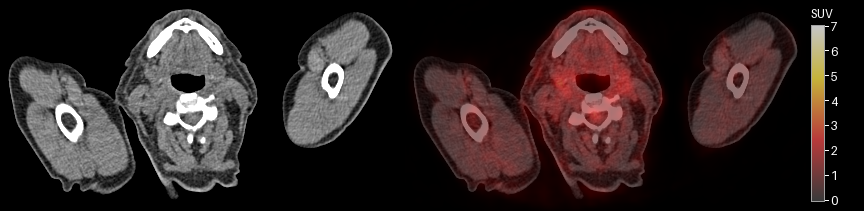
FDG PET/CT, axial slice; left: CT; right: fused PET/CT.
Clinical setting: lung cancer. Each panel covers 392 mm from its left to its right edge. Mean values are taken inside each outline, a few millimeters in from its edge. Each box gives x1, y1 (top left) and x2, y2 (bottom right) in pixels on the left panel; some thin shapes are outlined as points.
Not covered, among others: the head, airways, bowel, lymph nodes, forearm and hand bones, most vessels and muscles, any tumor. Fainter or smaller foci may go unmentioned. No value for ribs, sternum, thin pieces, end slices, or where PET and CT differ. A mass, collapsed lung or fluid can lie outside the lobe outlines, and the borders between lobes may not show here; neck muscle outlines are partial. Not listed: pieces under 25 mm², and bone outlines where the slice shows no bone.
Level of the middle cervical spine.
Anatomy and uptake:
Left humerus: x1=322 y1=63 x2=343 y2=98; mean SUV 0.8
Right humerus: x1=56 y1=103 x2=82 y2=142; mean SUV 1.1
Cervical vertebrae (parts of two levels): x1=181 y1=93 x2=195 y2=101 and outline 210,96 214,98 204,104 217,110 212,120 205,120 195,129 187,129 178,121 165,123 164,117 171,113 178,116 185,125 194,127 201,120 204,111 192,108 198,103 198,97 208,99 and x1=176 y1=102 x2=186 y2=112 and x1=189 y1=133 x2=192 y2=143 and x1=199 y1=137 x2=204 y2=143